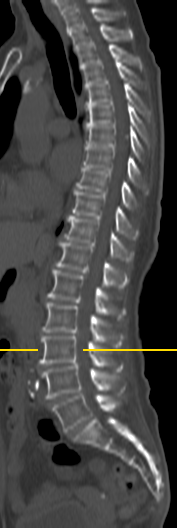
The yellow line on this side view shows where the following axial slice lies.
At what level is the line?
The slice is at L3.
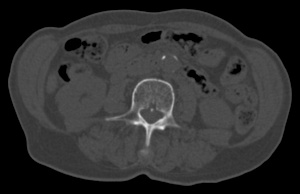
Axial CT, bone window.
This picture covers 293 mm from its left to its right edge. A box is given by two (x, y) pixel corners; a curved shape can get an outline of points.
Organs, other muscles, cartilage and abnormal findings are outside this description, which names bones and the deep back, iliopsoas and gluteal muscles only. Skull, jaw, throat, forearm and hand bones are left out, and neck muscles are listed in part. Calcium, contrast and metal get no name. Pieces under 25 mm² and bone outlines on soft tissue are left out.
Structures:
- L3 vertebra: outline (142, 79) (161, 79) (171, 84) (174, 92) (171, 115) (178, 125) (153, 129) (147, 146) (145, 128) (141, 124) (107, 120) (130, 111) (133, 90)
- Left deep back muscles: (153, 133)-(209, 169)
- Right deep back muscles: (81, 125)-(141, 166)
- Left psoas: (179, 85)-(195, 120)
- Right psoas: (104, 81)-(124, 111)